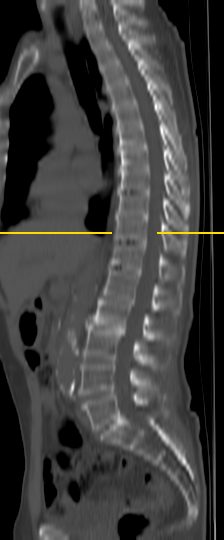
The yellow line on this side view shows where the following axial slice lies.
Level: T11.
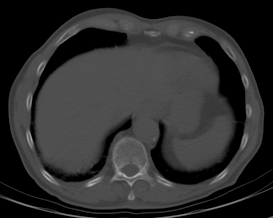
CT, axial slice, bone window.
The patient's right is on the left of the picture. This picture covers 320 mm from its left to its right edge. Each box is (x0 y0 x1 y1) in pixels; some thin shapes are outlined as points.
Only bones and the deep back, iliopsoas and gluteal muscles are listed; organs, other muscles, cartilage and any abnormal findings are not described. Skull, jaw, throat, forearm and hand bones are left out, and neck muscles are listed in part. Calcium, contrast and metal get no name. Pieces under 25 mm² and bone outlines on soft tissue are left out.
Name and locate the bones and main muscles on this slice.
The part of T10 is at (128 192 134 199). T11 vertebra at (110 138 154 185). The left 6th rib is at (224 46 235 59). Left 7th rib: (242 75 248 88). Left 8th rib at (246 104 250 117). The left 9th rib is at (241 133 247 149). Left 10th rib: (210 169 227 183). Left 11th rib at (155 175 173 186). Right 6th rib: (56 30 72 45). Right 7th rib at (37 61 45 75). The right 8th rib is at (27 93 31 110). Right 9th rib at (26 130 33 148). Right 10th rib at (40 169 58 185). Right 11th rib at (85 176 103 186). Left deep back muscles: (135 183 178 200). Right deep back muscles: (80 183 126 199).